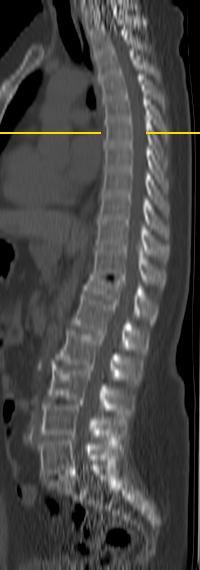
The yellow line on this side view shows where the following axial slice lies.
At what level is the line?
The slice is at T6.
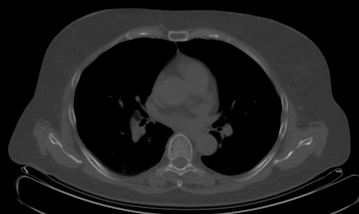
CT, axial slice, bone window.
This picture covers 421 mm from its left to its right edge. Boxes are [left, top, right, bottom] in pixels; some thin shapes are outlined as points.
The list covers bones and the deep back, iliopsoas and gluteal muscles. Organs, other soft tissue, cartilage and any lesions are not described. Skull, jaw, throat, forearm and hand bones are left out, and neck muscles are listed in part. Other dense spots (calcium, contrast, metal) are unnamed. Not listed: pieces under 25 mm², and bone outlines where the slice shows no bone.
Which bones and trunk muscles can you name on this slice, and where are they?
[{"structure": "part of T5", "location": "[177, 180, 181, 186]"}, {"structure": "T6 vertebra", "location": "[156, 134, 204, 175]"}, {"structure": "sternum", "location": "[168, 31, 188, 40]"}, {"structure": "left scapula", "location": "[274, 138, 311, 162]"}, {"structure": "right scapula", "location": "[49, 133, 80, 162]"}, {"structure": "left deep back muscles", "location": "[184, 174, 211, 187]"}, {"structure": "right deep back muscles", "location": "[150, 172, 176, 186]"}, {"structure": "right ribs", "location": "[111, 34, 129, 45] and [72, 72, 79, 87] and [69, 107, 75, 126] and [82, 149, 115, 179]"}, {"structure": "left ribs", "location": "[233, 42, 267, 72] and [281, 95, 287, 110] and [279, 123, 286, 138] and [239, 153, 273, 180]"}]